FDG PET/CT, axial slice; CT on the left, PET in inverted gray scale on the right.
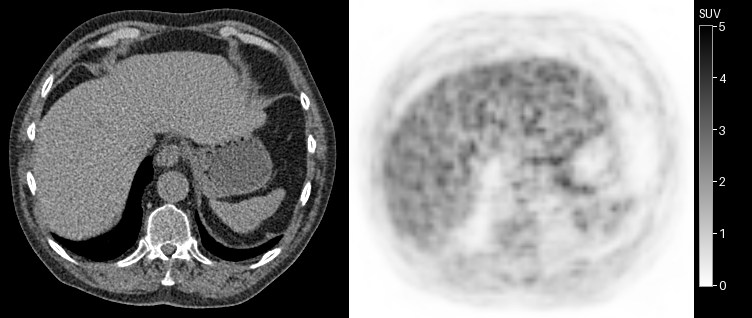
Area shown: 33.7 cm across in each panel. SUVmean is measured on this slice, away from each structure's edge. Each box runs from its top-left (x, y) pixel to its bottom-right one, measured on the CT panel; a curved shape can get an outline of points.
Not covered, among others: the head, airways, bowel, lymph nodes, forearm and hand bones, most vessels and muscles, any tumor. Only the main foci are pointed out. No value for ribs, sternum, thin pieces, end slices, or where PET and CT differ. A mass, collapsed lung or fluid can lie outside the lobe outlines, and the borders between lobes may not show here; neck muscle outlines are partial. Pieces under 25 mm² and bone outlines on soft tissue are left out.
Lower chest and upper abdomen.
Outlined structures:
Liver: (35, 51) to (264, 238); mean SUV 2.0
Lower lobe of the left lung: outline (195, 214) (208, 235) (225, 247) (253, 248) (274, 237) (279, 236) (279, 239) (264, 252) (250, 258) (225, 259) (203, 246)
Lower lobe of the right lung: outline (146, 157) (151, 157) (153, 172) (139, 197) (141, 223) (130, 247) (113, 258) (97, 261) (72, 252) (55, 238) (54, 234) (63, 239) (85, 240) (116, 227) (125, 213) (135, 174); mean SUV 0.6
Spleen: (209, 188) to (284, 232); mean SUV 1.4
Stomach with its contents: (192, 133) to (271, 198); mean SUV 1.2
Aorta: (157, 171) to (188, 202); mean SUV 1.4
IVC: (137, 136) to (154, 156)
Left paraspinal muscles: (175, 267) to (231, 293); mean SUV 1.0
Right paraspinal muscles: (97, 265) to (161, 289); mean SUV 1.0
Vertebrae (parts of two levels): (146, 205) to (191, 259) and (162, 271) to (173, 284); mean SUV 1.5
Right ribs: (41, 76) to (51, 96) and (28, 123) to (34, 139) and (27, 173) to (35, 195) and (49, 240) to (76, 263) and (117, 240) to (147, 266)
Left ribs: (301, 93) to (308, 109) and (308, 136) to (315, 152) and (300, 183) to (310, 206) and (189, 240) to (211, 263) and (249, 248) to (279, 267)